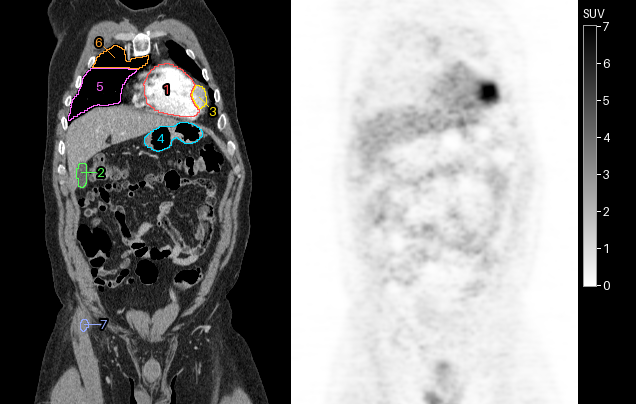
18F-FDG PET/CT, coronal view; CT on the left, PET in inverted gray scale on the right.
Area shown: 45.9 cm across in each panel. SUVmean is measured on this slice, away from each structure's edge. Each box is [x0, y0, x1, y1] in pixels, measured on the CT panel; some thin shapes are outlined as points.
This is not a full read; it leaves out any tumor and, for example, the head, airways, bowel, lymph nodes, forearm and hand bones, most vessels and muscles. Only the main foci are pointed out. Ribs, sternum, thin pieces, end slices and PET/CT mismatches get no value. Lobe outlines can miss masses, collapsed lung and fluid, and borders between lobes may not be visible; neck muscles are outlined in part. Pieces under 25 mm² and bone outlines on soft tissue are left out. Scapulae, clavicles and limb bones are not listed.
The plane lies in the front part of the trunk.
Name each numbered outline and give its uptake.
1: right ventricle, mean SUV 2.4, above the liver
2: gallbladder
3: heart muscle, peak above the display maximum of SUV 7
4: stomach with its contents, mean SUV 0.6, well below the liver
5: middle lobe of the right lung, mean SUV 0.6, well below the liver
6: upper lobe of the right lung, mean SUV 0.4, well below the liver
7: right iliopsoas muscle
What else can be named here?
Liver: outline 113,106 122,106 131,111 140,111 141,113 155,113 172,118 177,122 173,125 159,125 149,132 144,132 117,143 111,143 111,135 107,135 105,142 108,145 106,147 94,153 85,162 77,164 75,168 77,185 73,190 70,190 65,148 66,133 69,125 74,119 87,113 90,109; mean SUV 2.0
Upper lobe of the left lung: outline 170,40 183,49 183,52 196,64 204,80 197,78 170,56 170,49 165,44 and [209, 89, 213, 99]
Sternum: [133, 33, 149, 55]
Right ribs: [87, 56, 94, 67] and [76, 76, 80, 86] and [65, 96, 70, 105] and [62, 117, 66, 128] and [59, 141, 63, 153] and [57, 165, 63, 171]
Left ribs: [186, 49, 193, 58] and [203, 68, 207, 78] and [214, 89, 218, 100] and [217, 114, 225, 128] and [228, 141, 233, 147]